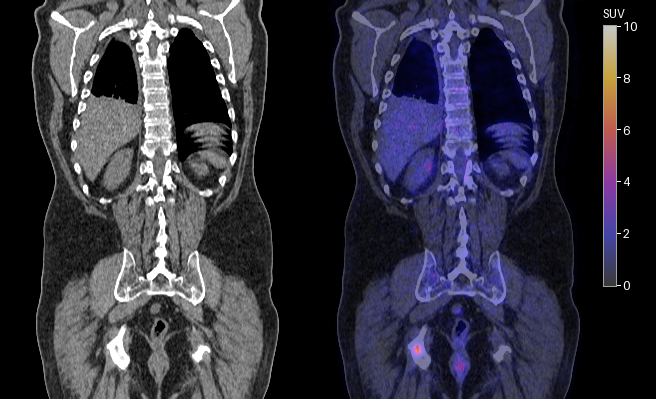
PET/CT with FDG, coronal reformat; left: CT; right: fused PET/CT.
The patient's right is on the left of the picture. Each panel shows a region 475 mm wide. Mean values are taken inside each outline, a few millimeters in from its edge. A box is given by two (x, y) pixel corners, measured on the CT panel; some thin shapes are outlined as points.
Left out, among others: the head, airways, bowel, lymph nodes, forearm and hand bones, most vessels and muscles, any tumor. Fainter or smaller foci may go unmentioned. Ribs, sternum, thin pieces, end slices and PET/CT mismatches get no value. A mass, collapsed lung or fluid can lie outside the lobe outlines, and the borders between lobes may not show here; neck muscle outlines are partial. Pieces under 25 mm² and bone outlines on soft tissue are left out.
The plane lies in the back part of the trunk.
Structures:
Left kidney: (189, 161)-(207, 177)
Right kidney: (102, 148)-(132, 190); SUVmean about 1.6
Liver: (76, 101)-(138, 181); SUVmean about 1.8
Left lower lobe: (167, 28)-(230, 158) and (226, 144)-(231, 153); SUVmean about 0.5
Right lower lobe: (92, 41)-(136, 102); SUVmean about 0.8
Spleen: (188, 124)-(221, 145) and (199, 148)-(226, 168); SUVmean about 1.8
Left deep back muscles: (166, 189)-(202, 265) and (152, 0)-(173, 25); SUVmean about 0.8
Right deep back muscles: (117, 199)-(157, 269) and (126, 0)-(146, 25); SUVmean about 0.8
Left gluteus maximus: (217, 277)-(259, 398); SUVmean about 0.6
Right gluteus maximus: (56, 277)-(93, 398); SUVmean about 0.6
Left gluteus medius: (200, 255)-(220, 302); SUVmean about 0.8
Right gluteus medius: (91, 251)-(121, 301); SUVmean about 0.9
Left ilium: (186, 251)-(204, 302); SUVmean about 1.5
Left ischium: (192, 345)-(209, 362); SUVmean about 0.9
Right ilium: (114, 247)-(135, 301); SUVmean about 1.6
Right hip bone: (107, 326)-(129, 368); SUVmean about 0.8 outside the focus
Sacrum: (128, 266)-(192, 301); SUVmean about 1.4
Left scapula: outline (232, 0) (239, 1) (224, 15) (222, 23) (229, 37) (234, 81) (229, 80) (229, 73) (232, 68) (229, 63) (229, 43) (221, 22) (201, 12) (206, 11) (208, 15) (209, 13) (210, 15) (220, 15)
Right scapula: outline (53, 11) (56, 11) (75, 28) (83, 28) (90, 21) (94, 21) (88, 29) (78, 34) (74, 43) (74, 55) (70, 72) (75, 84) (75, 95) (71, 93) (70, 80) (70, 62) (75, 32) (67, 25) (54, 20) (51, 16); SUVmean about 0.7
Vertebrae (parts of 17 levels): (146, 0)-(149, 5) and (147, 11)-(152, 18) and (168, 15)-(173, 23) and (130, 19)-(136, 27) and (144, 21)-(160, 31) and (138, 30)-(149, 40) and (156, 30)-(168, 38) and (142, 41)-(149, 61) and (155, 45)-(161, 61) and (142, 62)-(163, 76) and (142, 77)-(165, 91) and (144, 92)-(168, 106) and (144, 107)-(169, 121) and (144, 122)-(171, 138) and (144, 140)-(171, 156) and (164, 159)-(169, 183) and (146, 161)-(151, 171) and (168, 176)-(175, 190) and (137, 178)-(152, 190) and (151, 187)-(164, 201) and (145, 197)-(150, 203) and (170, 199)-(173, 201) and (158, 208)-(164, 222) and (156, 223)-(166, 241) and (155, 240)-(165, 254) and (156, 253)-(164, 265); SUVmean about 1.7
Right ribs: outline (126, 19) (129, 27) (122, 27) (121, 29) (112, 31) (98, 40) (98, 37) (106, 28) (110, 28) (118, 22) (125, 21) and (130, 30)-(136, 38) and (136, 41)-(141, 51) and (90, 54)-(97, 65) and (139, 56)-(141, 66) and (84, 71)-(91, 83) and (81, 90)-(88, 98) and (78, 103)-(85, 113) and (73, 120)-(78, 130) and (70, 140)-(75, 149) and (74, 163)-(79, 173) and (140, 165)-(144, 173) and (82, 184)-(86, 194) and (100, 199)-(109, 203)
Left ribs: (177, 17)-(201, 29) and (170, 28)-(176, 35) and (203, 41)-(212, 51) and (163, 41)-(168, 51) and (163, 56)-(165, 65) and (211, 60)-(218, 68) and (216, 75)-(224, 83) and (222, 90)-(228, 100) and (229, 109)-(233, 121) and (232, 131)-(236, 141) and (171, 144)-(174, 151) and (230, 154)-(235, 164) and (172, 163)-(177, 171) and (219, 176)-(224, 186) and (200, 189)-(212, 196)
There is a focus of increased uptake in the right ischium (peak SUV 6.1 in this picture), at (113, 345)-(119, 353).